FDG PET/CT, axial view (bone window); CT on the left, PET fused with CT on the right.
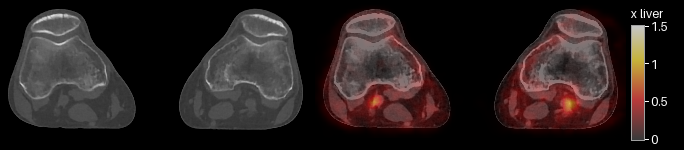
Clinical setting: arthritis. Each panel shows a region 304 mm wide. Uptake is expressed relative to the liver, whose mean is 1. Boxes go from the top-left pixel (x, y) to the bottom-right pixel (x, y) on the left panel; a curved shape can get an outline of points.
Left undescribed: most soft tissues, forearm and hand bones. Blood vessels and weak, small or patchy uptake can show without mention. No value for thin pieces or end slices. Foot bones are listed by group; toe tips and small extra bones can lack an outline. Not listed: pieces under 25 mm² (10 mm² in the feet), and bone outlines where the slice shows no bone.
At or near the knees.
| Structure | Location | Uptake |
|---|---|---|
| left femur | (206, 34) to (293, 99) | about 0.1 x liver |
| right femur | (19, 36) to (107, 99) | about 0.1 x liver |
| left kneecap | (243, 12) to (286, 38) | about 0.1 x liver |
| right kneecap | (31, 12) to (79, 35) | about 0.1 x liver |